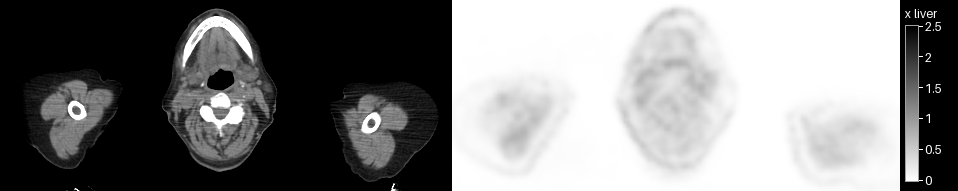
PET/CT with FDG, transverse slice; CT on the left, PET in inverted gray scale on the right.
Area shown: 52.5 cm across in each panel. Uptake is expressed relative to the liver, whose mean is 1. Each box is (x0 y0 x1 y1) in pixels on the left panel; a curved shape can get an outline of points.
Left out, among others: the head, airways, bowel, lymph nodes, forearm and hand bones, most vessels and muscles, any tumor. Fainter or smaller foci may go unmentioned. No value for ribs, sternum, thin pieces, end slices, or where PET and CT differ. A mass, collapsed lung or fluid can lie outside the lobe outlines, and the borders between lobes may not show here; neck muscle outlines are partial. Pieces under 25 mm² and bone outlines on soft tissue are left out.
Level of the middle cervical spine.
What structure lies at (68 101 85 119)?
Right humerus, mean uptake 0.5 times the liver's.
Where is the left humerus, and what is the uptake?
At (362 113 380 132); mean uptake 0.2 times the liver's.
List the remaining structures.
Cervical vertebrae (parts of two levels): (211 93 229 106) and outline 203,106 208,107 219,121 224,119 232,108 239,107 243,113 237,123 223,124 220,128 221,135 213,121 203,118 200,112